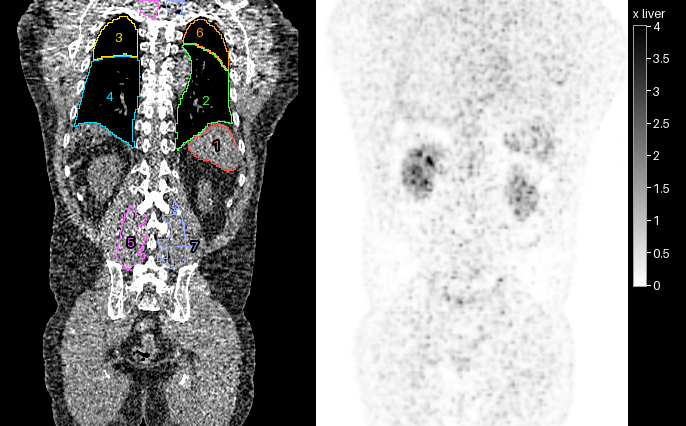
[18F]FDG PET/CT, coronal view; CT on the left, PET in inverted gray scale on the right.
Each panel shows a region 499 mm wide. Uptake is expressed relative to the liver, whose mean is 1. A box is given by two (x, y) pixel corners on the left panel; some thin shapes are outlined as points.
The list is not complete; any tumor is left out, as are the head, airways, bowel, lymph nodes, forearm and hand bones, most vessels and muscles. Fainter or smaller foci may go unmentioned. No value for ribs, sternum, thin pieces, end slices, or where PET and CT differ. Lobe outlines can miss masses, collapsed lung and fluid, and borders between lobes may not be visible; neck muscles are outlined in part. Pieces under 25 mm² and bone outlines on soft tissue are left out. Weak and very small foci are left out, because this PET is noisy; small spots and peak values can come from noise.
The plane lies in the back part of the trunk.
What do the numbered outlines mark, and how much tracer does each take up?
1: spleen, mean uptake 0.7 times the liver's
2: left lower lobe, mean uptake 0.4 times the liver's
3: right upper lobe, mean uptake 0.4 times the liver's
4: right lower lobe, mean uptake 0.4 times the liver's
5: right deep back muscles, mean uptake 0.3 times the liver's
6: left upper lobe, mean uptake 0.4 times the liver's
7: left deep back muscles, mean uptake 0.3 times the liver's
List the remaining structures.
Left kidney: (198, 182)-(212, 210)
Right kidney: (88, 157)-(120, 201); mean uptake 1.9 times the liver's
Liver: (82, 124)-(103, 134)
Aorta: (175, 53)-(190, 96); mean uptake 0.8 times the liver's
Left gluteus maximus: (167, 303)-(238, 425); mean uptake 0.3 times the liver's
Right gluteus maximus: (62, 288)-(126, 425); mean uptake 0.2 times the liver's
Left gluteus medius: (190, 272)-(210, 324); mean uptake 0.2 times the liver's
Right gluteus medius: (96, 268)-(109, 312); mean uptake 0.2 times the liver's
Left ilium: (174, 264)-(196, 321); mean uptake 0.5 times the liver's
Left ischium: (180, 373)-(185, 384)
Right ilium: (106, 259)-(123, 318); mean uptake 0.4 times the liver's
Right ischium: (106, 373)-(109, 377)
Sacrum: (155, 285)-(176, 320) and (120, 284)-(142, 317) and (139, 297)-(158, 309); mean uptake 0.5 times the liver's
Left scapula: outline (216, 0) (223, 4) (237, 4) (241, 1) (246, 3) (237, 10) (235, 17) (245, 29) (248, 56) (254, 64) (251, 77) (247, 82) (247, 53) (243, 31) (230, 13) (219, 6); mean uptake 0.4 times the liver's
Right scapula: outline (88, 0) (95, 0) (90, 4) (81, 19) (81, 39) (75, 55) (73, 58) (70, 58) (68, 45) (79, 37) (80, 18) (87, 8); mean uptake 0.4 times the liver's
Vertebrae (parts of 16 levels): (157, 7)-(166, 17) and (141, 15)-(181, 31) and (165, 31)-(173, 40) and (146, 32)-(156, 40) and (150, 41)-(154, 53) and (165, 44)-(170, 55) and (149, 59)-(154, 72) and (159, 61)-(167, 74) and (146, 75)-(154, 88) and (158, 76)-(166, 88) and (145, 91)-(154, 103) and (157, 91)-(167, 104) and (145, 105)-(152, 118) and (157, 107)-(165, 118) and (143, 122)-(150, 134) and (160, 122)-(165, 134) and (143, 139)-(148, 151) and (160, 139)-(166, 153) and (141, 160)-(149, 176) and (159, 160)-(170, 175) and outline (143, 180) (146, 180) (146, 191) (148, 193) (159, 193) (161, 191) (161, 180) (166, 183) (169, 189) (176, 189) (176, 192) (167, 191) (162, 193) (163, 210) (155, 205) (154, 201) (143, 210) (144, 193) (130, 191) (130, 186) (140, 186) and (136, 203)-(142, 214) and (165, 205)-(168, 213) and (177, 209)-(180, 214) and (147, 212)-(166, 233) and (147, 234)-(154, 248) and outline (149, 256) (152, 256) (157, 268) (164, 265) (163, 268) (162, 270) (159, 268) (154, 270) (148, 265) (145, 270) (140, 272) (139, 276) (136, 273) (136, 265) (144, 265) and (133, 268)-(135, 277) and (159, 272)-(162, 276) and (161, 272)-(166, 279) and (136, 274)-(160, 284); mean uptake 0.5 times the liver's
Right ribs: (101, 7)-(139, 19) and (91, 22)-(102, 31) and (138, 29)-(145, 36) and (86, 40)-(93, 52) and (140, 42)-(148, 50) and (141, 56)-(147, 65) and (80, 59)-(88, 71) and (142, 69)-(147, 82) and (77, 81)-(83, 93) and (141, 83)-(145, 96) and (138, 102)-(144, 113) and (70, 105)-(76, 119) and (135, 120)-(142, 129) and (63, 135)-(68, 145) and (136, 141)-(140, 147) and (65, 165)-(68, 175) and (132, 167)-(137, 172) and (77, 193)-(81, 200)
Left ribs: (182, 12)-(219, 24) and (175, 32)-(181, 39) and (224, 34)-(232, 43) and (171, 45)-(177, 52) and (229, 53)-(235, 63) and (169, 59)-(173, 68) and (230, 70)-(235, 81) and (168, 72)-(171, 82) and (168, 86)-(171, 97) and (230, 88)-(235, 100) and (166, 100)-(171, 112) and (232, 113)-(238, 125) and (167, 122)-(173, 131) and (239, 141)-(243, 151) and (169, 142)-(173, 150) and (171, 170)-(177, 178) and (239, 174)-(243, 185) and (227, 199)-(231, 205)
Increased uptake in or close to the left kidney lies at (199, 211)-(202, 213), (200, 198)-(203, 201) and (206, 182)-(208, 185); highest among them: peak uptake 2.9 times the liver's mean. Increased uptake in or close to the right kidney lies at (94, 164)-(114, 189), (99, 151)-(105, 156) and (109, 155)-(117, 167); highest among them: peak above 4 times the liver's mean, the top of the scale.